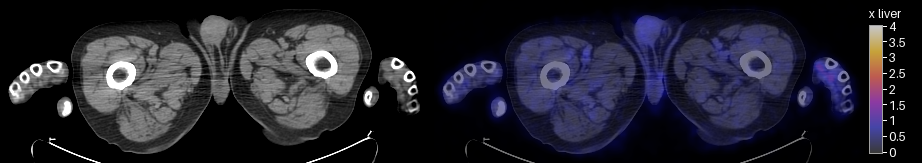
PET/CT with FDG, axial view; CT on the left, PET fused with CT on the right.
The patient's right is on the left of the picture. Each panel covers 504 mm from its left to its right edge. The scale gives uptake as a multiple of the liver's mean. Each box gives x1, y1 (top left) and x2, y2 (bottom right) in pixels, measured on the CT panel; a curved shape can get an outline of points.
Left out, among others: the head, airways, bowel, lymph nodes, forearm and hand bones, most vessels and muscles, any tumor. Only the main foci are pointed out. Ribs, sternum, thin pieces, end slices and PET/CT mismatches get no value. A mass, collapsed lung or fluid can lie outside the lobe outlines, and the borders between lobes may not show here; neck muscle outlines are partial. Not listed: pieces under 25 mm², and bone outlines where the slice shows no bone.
Upper thighs.
| Structure | Location | Uptake |
|---|---|---|
| left gluteus maximus | x1=283 y1=87 x2=324 y2=127 | mean uptake 0.3 times the liver's |
| right gluteus maximus | x1=122 y1=106 x2=162 y2=139 | mean uptake 0.3 times the liver's |
| left femur | x1=306 y1=50 x2=337 y2=78 | mean uptake 0.3 times the liver's |
| right femur | x1=106 y1=61 x2=135 y2=89 | mean uptake 0.3 times the liver's |